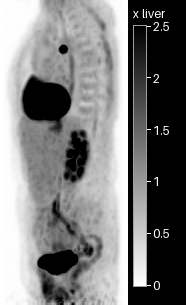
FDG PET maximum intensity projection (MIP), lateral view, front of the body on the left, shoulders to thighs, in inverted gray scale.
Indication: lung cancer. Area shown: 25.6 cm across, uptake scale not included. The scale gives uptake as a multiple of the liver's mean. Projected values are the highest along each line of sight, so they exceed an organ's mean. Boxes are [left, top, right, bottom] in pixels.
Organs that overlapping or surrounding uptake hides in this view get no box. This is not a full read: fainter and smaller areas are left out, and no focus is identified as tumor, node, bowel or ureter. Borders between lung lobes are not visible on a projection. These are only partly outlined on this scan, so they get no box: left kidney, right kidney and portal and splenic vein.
| Structure | Location | Uptake |
|---|---|---|
| heart | [20, 74, 74, 122] | peak over 2.5 x liver, where the scale ends |
| urinary bladder | [36, 247, 79, 275] | peak over 2.5 x liver, where the scale ends |
There is a focus of increased uptake at the level of the chest (peak over 2.5 x liver, where the scale ends), at [58, 45, 68, 54]. Focal uptake at the level of the region below the hip bones, at [54, 289, 69, 301]: peak over 2.5 x liver, where the scale ends. A focus of increased uptake lies at the level of the chest, at [104, 42, 110, 60]; peak uptake 1.6 times the liver's mean.
Further areas of uptake project over the abdomen or pelvis at [51, 200, 75, 235], [42, 277, 54, 298], [85, 247, 93, 255] and [72, 269, 80, 278]; highest among them: peak over 2.5 x liver, where the scale ends.